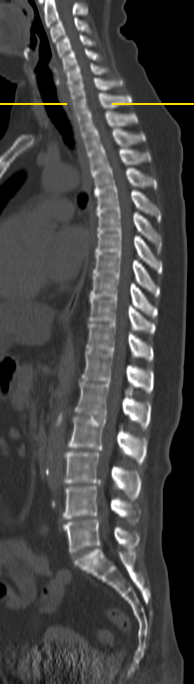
Sagittal CT along the spine; the yellow line, broken over the vertebra, marks the level of the next picture.
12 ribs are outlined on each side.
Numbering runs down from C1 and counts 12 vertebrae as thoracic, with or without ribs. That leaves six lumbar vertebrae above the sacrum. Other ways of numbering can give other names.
The line runs through the body of T1.
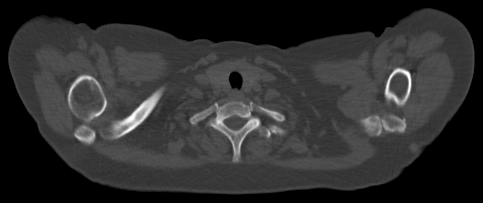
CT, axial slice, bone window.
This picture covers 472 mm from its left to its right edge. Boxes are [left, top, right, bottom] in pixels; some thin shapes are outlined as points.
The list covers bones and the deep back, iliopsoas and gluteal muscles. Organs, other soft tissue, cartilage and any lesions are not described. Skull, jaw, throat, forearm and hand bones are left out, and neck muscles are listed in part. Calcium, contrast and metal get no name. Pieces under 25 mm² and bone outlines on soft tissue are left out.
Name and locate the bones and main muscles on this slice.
T1 vertebra: outline 228,102 247,105 250,115 260,121 244,136 240,158 236,161 233,161 230,139 215,127 205,126 205,122 215,117 219,108. Part of T2 at [259, 127, 270, 136]. Left 1st rib: [256, 108, 284, 121]. The left 2nd rib is at [269, 124, 283, 133]. The right 1st rib is at [190, 107, 214, 124]. Left clavicle: [358, 115, 382, 135]. The right clavicle is at outline 162,87 158,100 138,125 118,137 104,135 106,123 126,118. Left humerus: [384, 67, 411, 110]. Right humerus at [67, 74, 107, 122]. Left scapula at [379, 110, 405, 133]. The right scapula is at [75, 123, 95, 144]. Left deep back muscles at [244, 134, 270, 160]. Right deep back muscles at [199, 133, 227, 158].